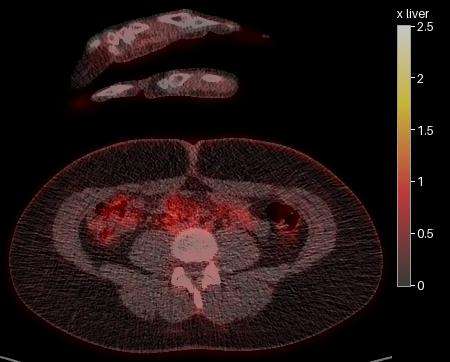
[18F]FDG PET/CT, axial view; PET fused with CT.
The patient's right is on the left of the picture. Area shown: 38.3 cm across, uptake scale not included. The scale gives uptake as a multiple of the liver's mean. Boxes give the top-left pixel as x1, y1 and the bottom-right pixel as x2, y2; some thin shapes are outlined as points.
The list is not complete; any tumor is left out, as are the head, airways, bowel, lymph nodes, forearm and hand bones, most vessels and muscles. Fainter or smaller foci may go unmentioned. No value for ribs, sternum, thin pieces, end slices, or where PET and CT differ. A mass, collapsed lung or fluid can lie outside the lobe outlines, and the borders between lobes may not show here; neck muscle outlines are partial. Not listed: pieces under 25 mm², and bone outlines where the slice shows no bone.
Abdomen.
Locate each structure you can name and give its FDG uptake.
Outlined structures:
- Left common iliac artery: x1=205 y1=220 x2=213 y2=229
- Right common iliac artery: x1=188 y1=216 x2=198 y2=224
- Left deep back muscles: x1=205 y1=276 x2=267 y2=321; mean uptake 0.2 times the liver's
- Right deep back muscles: x1=123 y1=280 x2=192 y2=320; mean uptake 0.2 times the liver's
- Left psoas: x1=217 y1=227 x2=256 y2=266; mean uptake 0.2 times the liver's
- Right psoas: x1=130 y1=230 x2=170 y2=269; mean uptake 0.2 times the liver's
- Vertebrae (parts of two levels): x1=173 y1=228 x2=219 y2=283 and x1=171 y1=267 x2=182 y2=284 and x1=176 y1=276 x2=192 y2=290 and x1=202 y1=276 x2=213 y2=287 and x1=194 y1=290 x2=201 y2=306